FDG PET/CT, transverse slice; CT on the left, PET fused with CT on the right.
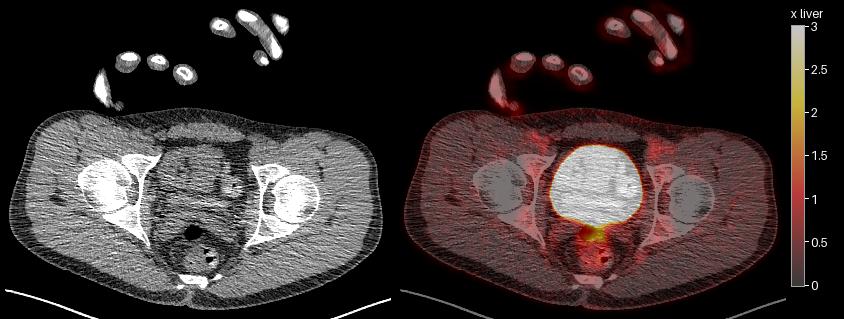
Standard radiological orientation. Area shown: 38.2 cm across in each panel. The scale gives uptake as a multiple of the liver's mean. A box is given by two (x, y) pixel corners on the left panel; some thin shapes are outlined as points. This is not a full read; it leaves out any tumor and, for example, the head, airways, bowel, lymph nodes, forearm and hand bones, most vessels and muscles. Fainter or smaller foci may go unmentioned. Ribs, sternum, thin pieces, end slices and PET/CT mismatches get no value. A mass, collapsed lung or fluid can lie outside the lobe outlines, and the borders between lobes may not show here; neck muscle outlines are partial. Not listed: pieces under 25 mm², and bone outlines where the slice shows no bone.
Pelvic level.
Structures:
Left external iliac or femoral artery: (267, 140)-(278, 150)
Right femoral artery: (131, 131)-(141, 139)
Left external iliac or femoral vein: (250, 143)-(266, 160)
Right external iliac or femoral vein: (141, 135)-(152, 145)
Left gluteus maximus: (214, 225)-(363, 295); mean uptake 0.2 times the liver's
Right gluteus maximus: outline (34, 205) (53, 214) (86, 220) (114, 239) (132, 246) (166, 275) (166, 287) (160, 290) (142, 287) (43, 242) (33, 227); mean uptake 0.2 times the liver's
Left gluteus medius: (324, 165)-(366, 233); mean uptake 0.3 times the liver's
Right gluteus medius: (30, 143)-(59, 211); mean uptake 0.3 times the liver's
Left gluteus minimus: (313, 163)-(338, 225); mean uptake 0.3 times the liver's
Right gluteus minimus: (56, 172)-(75, 202)
Left iliopsoas: (270, 138)-(315, 167); mean uptake 0.3 times the liver's
Right iliopsoas: (93, 124)-(132, 150); mean uptake 0.2 times the liver's
Left hip bone around the acetabulum: (246, 163)-(299, 246); mean uptake 0.4 times the liver's
Right hip bone around the acetabulum: outline (128, 154) (160, 155) (144, 178) (141, 195) (140, 221) (147, 241) (104, 217) (106, 210) (125, 202) (133, 187) (130, 180) (134, 180) (134, 175) (122, 166) (122, 158); mean uptake 0.5 times the liver's
Coccyx or lowest sacrum: (178, 275)-(207, 287) and (213, 274)-(220, 279)
Left femur: (272, 173)-(319, 223); mean uptake 0.1 times the liver's
Right femur: (77, 159)-(131, 212); mean uptake 0.1 times the liver's
There is increased uptake at (155, 145)-(246, 230) (peak over 3 x liver, where the scale ends).